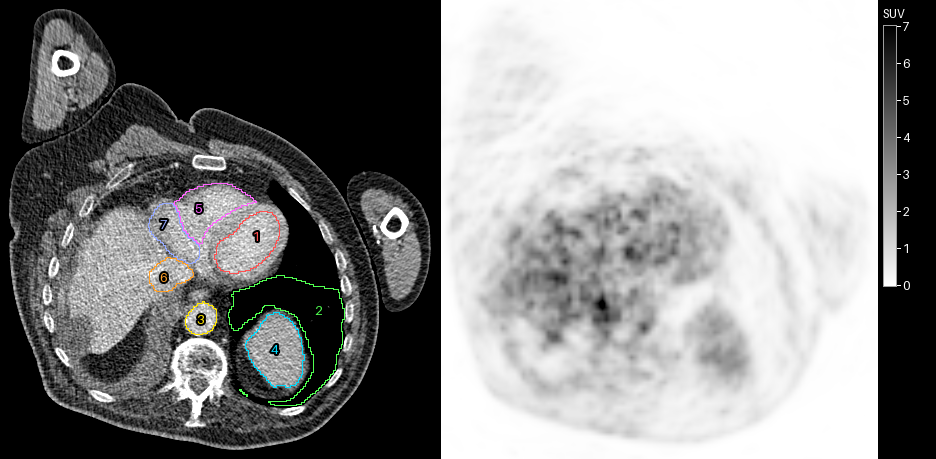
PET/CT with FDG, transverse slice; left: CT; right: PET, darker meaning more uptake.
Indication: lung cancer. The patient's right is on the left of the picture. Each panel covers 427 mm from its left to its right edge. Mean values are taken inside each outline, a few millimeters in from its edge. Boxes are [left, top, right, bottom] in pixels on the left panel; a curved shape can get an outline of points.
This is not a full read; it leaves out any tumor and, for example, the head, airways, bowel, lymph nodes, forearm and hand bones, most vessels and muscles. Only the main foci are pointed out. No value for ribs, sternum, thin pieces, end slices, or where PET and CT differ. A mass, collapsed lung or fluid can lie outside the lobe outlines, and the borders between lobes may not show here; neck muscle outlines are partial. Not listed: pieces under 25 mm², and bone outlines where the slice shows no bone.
Level of the lung bases and upper abdomen.
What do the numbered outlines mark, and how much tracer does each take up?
1: left ventricle, SUVmean about 2.4
2: left lower lobe, SUVmean about 0.4
3: aorta, SUVmean about 2.7
4: spleen, SUVmean about 2.3
5: right ventricle, SUVmean about 2.4
6: inferior vena cava, SUVmean about 2.5
7: right atrium, SUVmean about 3.0
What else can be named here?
Liver: [69, 209, 167, 353]; SUVmean about 3.1
Left upper lobe: [268, 181, 338, 288]; SUVmean about 0.3
Myocardium: outline 253,203 272,203 284,212 289,221 289,242 269,273 250,282 228,282 206,257 203,238 214,223; SUVmean about 2.4
Left deep back muscles: [203, 401, 248, 428]; SUVmean about 0.4
Right deep back muscles: [139, 395, 187, 422]; SUVmean about 0.9
Left humerus: [380, 208, 408, 238]; SUVmean about 0.7
Right humerus: [52, 50, 79, 76]; SUVmean about 0.4
Sternum: [193, 157, 225, 169]
Vertebrae (parts of two levels): [176, 338, 225, 365] and outline 176,355 185,358 186,368 197,371 219,372 225,366 218,404 208,394 201,401 196,417 202,425 186,425 194,414 190,397 173,399; SUVmean about 1.3
Right ribs: [106, 167, 128, 187] and [79, 198, 91, 216] and [62, 224, 73, 245] and [49, 258, 58, 276] and [43, 286, 51, 304] and [45, 315, 53, 331] and [56, 348, 68, 365] and [91, 391, 113, 400]
Left ribs: [290, 189, 309, 210] and [319, 224, 332, 242] and [336, 252, 345, 270] and [342, 277, 350, 294] and [345, 303, 352, 322] and [343, 335, 350, 350] and [326, 369, 341, 387] and [279, 406, 302, 414]
There is increased uptake at [153, 295, 168, 321] (peak over SUV 7, where the scale ends).